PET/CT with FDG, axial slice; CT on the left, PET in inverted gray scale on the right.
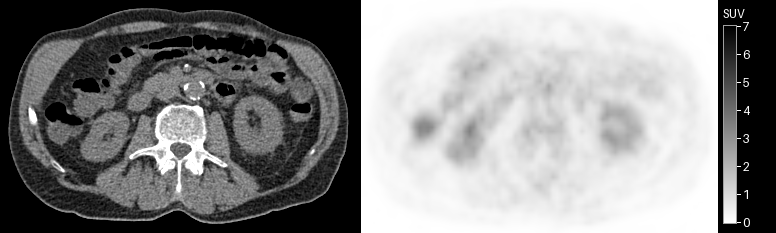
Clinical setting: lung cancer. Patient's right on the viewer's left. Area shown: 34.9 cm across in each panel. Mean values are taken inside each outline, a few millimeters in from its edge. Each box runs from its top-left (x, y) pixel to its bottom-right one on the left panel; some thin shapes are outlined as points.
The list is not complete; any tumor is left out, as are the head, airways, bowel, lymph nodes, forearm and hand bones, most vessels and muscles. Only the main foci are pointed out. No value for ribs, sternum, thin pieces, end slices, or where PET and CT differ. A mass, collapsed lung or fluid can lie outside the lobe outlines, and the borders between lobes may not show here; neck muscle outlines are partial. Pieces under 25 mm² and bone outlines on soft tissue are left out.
Abdominal level.
Outlined structures:
Left kidney: (232, 95) to (282, 153); SUVmean 2.0
Right kidney: (82, 111) to (128, 161); SUVmean 2.0
Pancreas: (145, 72) to (167, 90)
Aorta: (185, 80) to (205, 99); SUVmean 1.4
Inferior vena cava: (157, 86) to (179, 99)
Left deep back muscles: (185, 166) to (248, 210); SUVmean 0.6
Right deep back muscles: (105, 160) to (173, 207); SUVmean 0.6
Left psoas: (208, 114) to (228, 154); SUVmean 0.5
Right psoas: (131, 117) to (151, 147); SUVmean 0.5
Vertebrae (parts of two levels): outline (180, 105) (201, 110) (205, 128) (202, 148) (225, 163) (224, 167) (203, 159) (199, 173) (191, 159) (183, 159) (192, 148) (181, 141) (168, 146) (174, 158) (165, 159) (162, 171) (151, 154) (129, 158) (134, 152) (151, 148) (159, 142) (155, 131) (157, 117) (168, 106) and (163, 160) to (173, 171) and (186, 160) to (196, 171) and (177, 160) to (181, 190); SUVmean 1.4
Right ribs: (29, 108) to (36, 122) and (52, 160) to (64, 171)